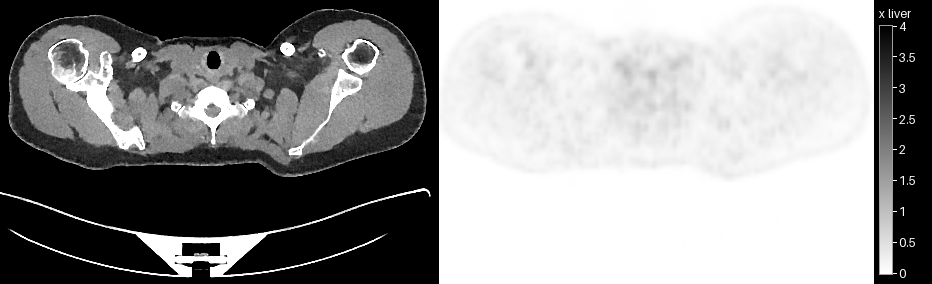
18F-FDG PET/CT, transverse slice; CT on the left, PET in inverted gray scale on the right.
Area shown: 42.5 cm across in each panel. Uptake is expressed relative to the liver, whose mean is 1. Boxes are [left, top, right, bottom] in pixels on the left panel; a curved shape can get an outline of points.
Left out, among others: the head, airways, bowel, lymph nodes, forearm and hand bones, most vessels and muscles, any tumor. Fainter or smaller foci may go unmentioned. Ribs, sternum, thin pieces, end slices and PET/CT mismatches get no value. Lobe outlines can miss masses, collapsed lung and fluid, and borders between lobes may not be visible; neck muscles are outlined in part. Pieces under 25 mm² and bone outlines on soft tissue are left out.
Lower neck and top of the chest.
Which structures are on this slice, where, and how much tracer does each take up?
Anatomy and uptake:
Left thyroid lobe: [226, 58, 234, 72]
Left deep back muscles: [219, 118, 247, 143]; mean uptake 0.3 times the liver's
Right deep back muscles: [177, 119, 207, 141]; mean uptake 0.4 times the liver's
Left clavicle: [280, 41, 294, 54]
Right clavicle: [132, 47, 146, 60]
Left humerus: [344, 40, 378, 75]; mean uptake 0.2 times the liver's
Right humerus: [48, 38, 88, 83]; mean uptake 0.2 times the liver's
Left scapula: outline 341,69 360,76 362,85 335,106 328,122 300,154 292,154 290,150 311,138 329,117 332,89; mean uptake 0.4 times the liver's
Right scapula: outline 103,52 107,52 111,60 111,77 105,95 116,110 109,111 108,117 123,132 136,127 142,138 140,148 121,148 89,108 85,95 66,88 66,84 79,80 86,70 96,73; mean uptake 0.3 times the liver's
Vertebrae (parts of two levels): [199, 87, 225, 98] and outline 223,98 227,98 231,105 238,102 247,112 244,115 231,113 223,118 215,128 215,143 211,143 211,128 204,121 179,115 182,107 192,107 197,99 202,99 208,104 202,108 205,115 216,118 222,108 214,102; mean uptake 0.5 times the liver's
Right rib: [171, 102, 181, 110]
Left rib: [243, 99, 255, 108]